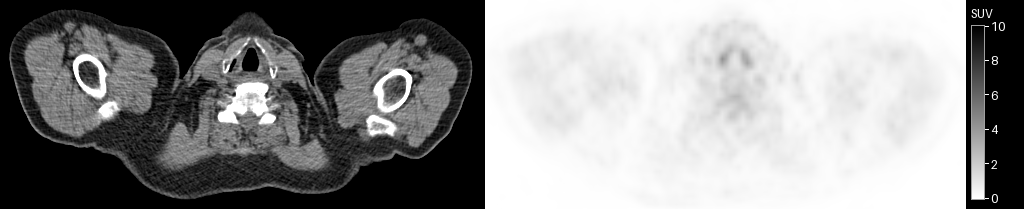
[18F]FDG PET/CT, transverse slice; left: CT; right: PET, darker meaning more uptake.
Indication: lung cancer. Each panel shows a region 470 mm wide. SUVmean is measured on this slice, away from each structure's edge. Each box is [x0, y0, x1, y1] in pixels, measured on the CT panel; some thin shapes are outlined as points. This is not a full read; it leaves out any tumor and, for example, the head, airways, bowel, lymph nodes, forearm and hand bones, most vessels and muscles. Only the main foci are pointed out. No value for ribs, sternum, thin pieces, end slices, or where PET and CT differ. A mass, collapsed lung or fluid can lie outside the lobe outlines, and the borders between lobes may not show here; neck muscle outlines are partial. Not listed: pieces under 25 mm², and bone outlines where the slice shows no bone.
Level of the lower cervical spine.
On this slice:
- Left deep back muscles (part): [253, 125, 281, 150]; SUVmean 0.8
- Right deep back muscles (part): [207, 124, 237, 149]; SUVmean 0.7
- Left humerus: [372, 69, 411, 114]; SUVmean 0.4
- Right humerus: [73, 54, 106, 98]; SUVmean 0.6
- Left scapula: [367, 115, 396, 135]; SUVmean 0.4
- Right scapula: [95, 102, 117, 120]
- Cervical vertebrae (parts of two levels): [218, 86, 278, 113] and [219, 111, 234, 116] and [259, 114, 274, 123] and [218, 116, 237, 123]; SUVmean 2.2
Focal uptake in the lower neck, near the midline, in front of the spine, at [235, 56, 240, 63]: peak SUV 4.2 in this picture.